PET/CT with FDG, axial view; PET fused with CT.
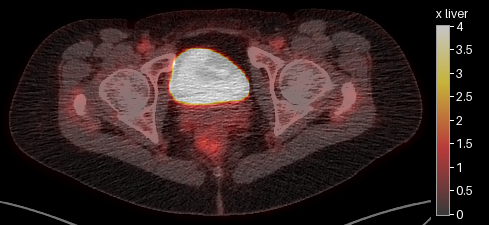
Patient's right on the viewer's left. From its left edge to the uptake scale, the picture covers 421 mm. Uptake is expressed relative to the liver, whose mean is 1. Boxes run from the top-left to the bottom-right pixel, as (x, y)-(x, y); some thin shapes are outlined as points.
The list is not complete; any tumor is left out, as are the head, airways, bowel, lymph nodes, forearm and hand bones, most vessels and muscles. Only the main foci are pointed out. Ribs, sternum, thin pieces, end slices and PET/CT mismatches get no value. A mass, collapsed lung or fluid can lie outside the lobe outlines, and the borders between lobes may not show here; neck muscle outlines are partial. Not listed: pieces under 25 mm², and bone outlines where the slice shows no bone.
The slice passes through the pelvis.
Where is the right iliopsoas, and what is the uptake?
At (110, 43)-(137, 60); mean uptake 0.3 times the liver's.
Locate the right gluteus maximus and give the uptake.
Outline (66, 118) (102, 135) (126, 139) (159, 155) (185, 161) (197, 169) (198, 180) (190, 185) (167, 179) (123, 158) (84, 148) (72, 142) (62, 129); mean uptake 0.2 times the liver's.
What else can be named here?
Left gluteus maximus: outline (363, 107) (369, 107) (372, 118) (369, 125) (357, 134) (321, 146) (251, 182) (239, 182) (236, 177) (236, 167) (243, 159); mean uptake 0.2 times the liver's
Left femoral artery: (276, 36)-(283, 46)
Left femoral vein: (269, 38)-(278, 48)
Urinary bladder: (177, 47)-(209, 91) and (221, 77)-(243, 91); peak over 4 x liver, where the scale ends
Coccyx or lowest sacrum: (215, 167)-(220, 175)
Left hip bone around the acetabulum: outline (249, 47) (257, 47) (282, 59) (283, 65) (275, 73) (275, 89) (293, 101) (309, 103) (312, 107) (278, 135) (273, 134) (275, 109) (269, 76) (262, 68) (252, 65) (247, 54); mean uptake 0.5 times the liver's
Right femoral artery: (138, 43)-(145, 49)
Right femur: (96, 68)-(149, 114) and (73, 93)-(86, 117); mean uptake 0.3 times the liver's
Left iliopsoas: (290, 35)-(322, 58); mean uptake 0.3 times the liver's
Right gluteus medius: (61, 76)-(80, 117)
Left femur: (279, 59)-(356, 115); mean uptake 0.3 times the liver's
Right hip bone around the acetabulum: outline (169, 52) (175, 57) (171, 69) (158, 83) (155, 143) (119, 120) (118, 116) (143, 105) (152, 83) (143, 72) (139, 72) (141, 66); mean uptake 0.5 times the liver's
Right femoral vein: (146, 43)-(152, 49)
Increased uptake in or close to the urinary bladder lies at (169, 48)-(249, 104); peak over 4 x liver, where the scale ends. The bladder's area of uptake on PET is larger than its outline on the CT.